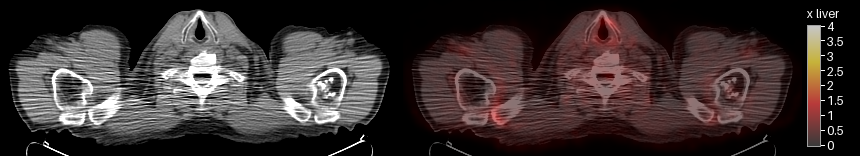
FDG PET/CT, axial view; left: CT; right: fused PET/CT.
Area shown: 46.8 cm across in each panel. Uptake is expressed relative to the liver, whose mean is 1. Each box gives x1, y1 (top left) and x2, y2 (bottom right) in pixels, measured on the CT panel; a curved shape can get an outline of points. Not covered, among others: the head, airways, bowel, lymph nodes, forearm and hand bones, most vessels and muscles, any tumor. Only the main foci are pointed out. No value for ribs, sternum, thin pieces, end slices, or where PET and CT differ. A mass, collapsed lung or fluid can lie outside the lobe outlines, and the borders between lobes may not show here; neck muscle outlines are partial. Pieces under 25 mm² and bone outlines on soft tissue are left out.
Lower neck and top of the chest.
| Structure | Location | Uptake |
|---|---|---|
| left deep back muscles | x1=208 y1=91 x2=228 y2=113 | mean uptake 0.4 times the liver's |
| right deep back muscles | x1=175 y1=88 x2=195 y2=112 | mean uptake 0.4 times the liver's |
| left clavicle | x1=284 y1=97 x2=310 y2=120 | - |
| right clavicle | x1=89 y1=95 x2=117 y2=123 | - |
| left humerus | x1=310 y1=67 x2=346 y2=109 | mean uptake 0.3 times the liver's |
| right humerus | x1=52 y1=68 x2=91 y2=111 | mean uptake 0.2 times the liver's |
| left scapula | x1=313 y1=108 x2=338 y2=122 | - |
| right scapula | x1=60 y1=107 x2=88 y2=123 | mean uptake 0.3 times the liver's |
| vertebrae (parts of two levels) | x1=190 y1=53 x2=215 y2=65 and x1=199 y1=67 x2=205 y2=72 and outline 189,67 198,68 199,72 193,73 192,78 202,93 212,77 205,72 205,68 216,67 219,75 232,80 217,84 200,103 202,93 197,93 189,84 171,77 177,72 187,72 | - |
| right rib | x1=161 y1=68 x2=180 y2=78 | - |
| left rib | x1=228 y1=71 x2=244 y2=81 | - |